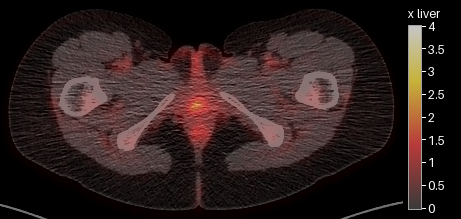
[18F]FDG PET/CT, axial view; PET fused with CT.
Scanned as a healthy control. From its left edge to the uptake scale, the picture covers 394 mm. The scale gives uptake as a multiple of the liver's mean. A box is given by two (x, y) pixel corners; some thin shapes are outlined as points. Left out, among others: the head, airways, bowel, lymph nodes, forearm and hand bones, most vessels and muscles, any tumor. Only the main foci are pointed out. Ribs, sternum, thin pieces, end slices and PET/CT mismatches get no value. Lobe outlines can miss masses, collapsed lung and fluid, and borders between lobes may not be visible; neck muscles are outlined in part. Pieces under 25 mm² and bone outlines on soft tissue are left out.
The slice passes through the pelvis.
Left gluteus maximus, (229, 115)-(337, 171), mean uptake 0.2 times the liver's. Right gluteus maximus (59, 118)-(169, 173): mean uptake 0.2 times the liver's. The left inferior pubic (ischiopubic) ramus and ischium are at outline (218, 92) (229, 93) (250, 112) (282, 127) (282, 143) (270, 146) (258, 126) (222, 99), mean uptake 0.5 times the liver's. The right inferior pubic (ischiopubic) ramus and ischium are at outline (170, 93) (174, 93) (174, 99) (141, 130) (134, 146) (131, 149) (119, 148) (116, 143) (118, 133) (148, 117), mean uptake 0.5 times the liver's. Left femur, (295, 71)-(338, 109), mean uptake 0.3 times the liver's. Right femur, (59, 76)-(107, 116), mean uptake 0.3 times the liver's.